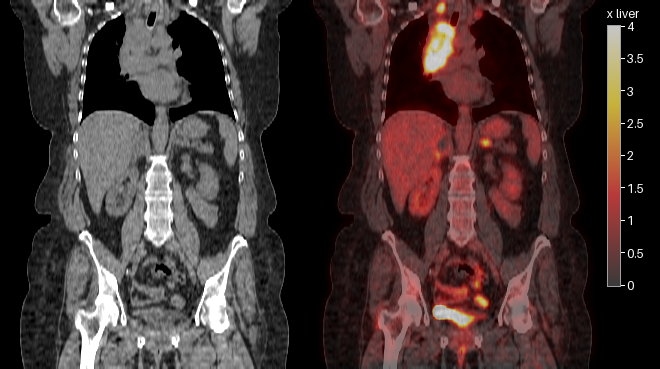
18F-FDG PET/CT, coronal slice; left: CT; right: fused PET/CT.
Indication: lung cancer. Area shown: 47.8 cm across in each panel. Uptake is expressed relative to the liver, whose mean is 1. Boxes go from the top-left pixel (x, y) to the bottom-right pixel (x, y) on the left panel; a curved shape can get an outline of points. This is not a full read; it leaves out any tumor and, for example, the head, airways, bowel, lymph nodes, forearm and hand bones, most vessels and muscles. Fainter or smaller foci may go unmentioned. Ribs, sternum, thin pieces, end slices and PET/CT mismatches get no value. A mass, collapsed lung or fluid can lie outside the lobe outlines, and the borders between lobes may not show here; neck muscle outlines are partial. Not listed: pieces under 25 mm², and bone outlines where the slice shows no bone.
The plane lies in the middle of the trunk.
| Structure | Location | Uptake |
|---|---|---|
| left adrenal gland | (174, 138) to (185, 146) | overlapped by the focus |
| right adrenal gland | (133, 156) to (136, 162) | - |
| urinary bladder | (136, 310) to (149, 318) and (164, 313) to (179, 321) | peak above 4 times the liver's mean, the top of the scale |
| left kidney | (196, 163) to (219, 199) | mean uptake 1.0 times the liver's |
| right kidney | (106, 166) to (138, 215) | mean uptake 1.3 times the liver's |
| liver | (78, 109) to (141, 212) | here 1.1 times the whole liver's mean |
| left lower lobe | (170, 75) to (234, 121) | mean uptake 0.3 times the liver's |
| right lower lobe | (82, 81) to (154, 124) | mean uptake 0.3 times the liver's |
| right middle lobe | (85, 69) to (134, 87) | - |
| left upper lobe | (167, 13) to (223, 83) | mean uptake 0.2 times the liver's |
| right upper lobe | (86, 16) to (124, 71) | mean uptake 0.2 times the liver's |
| pancreas | (199, 144) to (213, 155) | - |
| spleen | (215, 113) to (236, 165) | mean uptake 0.8 times the liver's |
| stomach | (175, 116) to (206, 137) | mean uptake 1.0 times the liver's; in or next to it: peak uptake 3.1 times the liver's mean |
| left thyroid lobe | (158, 6) to (162, 18) | - |
| myocardium | (182, 94) to (187, 102) | - |
| left atrium | (141, 69) to (176, 99) | mean uptake 0.7 times the liver's |
| aorta | (152, 109) to (168, 149) and (153, 34) to (171, 46) | mean uptake 0.8 times the liver's |
| left iliac artery | (176, 241) to (179, 246) | - |
| right iliac artery | (126, 269) to (129, 274) and (130, 256) to (134, 262) | - |
| left iliac vein | outline (171, 238) (183, 253) (184, 259) (194, 269) (194, 284) (187, 266) (179, 253) (172, 252) (171, 249) (167, 249) (165, 246) (165, 241) (170, 241) | - |
| right iliac vein | outline (140, 241) (143, 241) (143, 252) (138, 260) (138, 265) (136, 266) (134, 274) (130, 277) (133, 260) (135, 259) (136, 250) (138, 249) | - |
| pulmonary artery | (133, 50) to (172, 71) | mean uptake 0.7 times the liver's |
| left gluteus medius | (235, 247) to (253, 312) | mean uptake 0.3 times the liver's |
| right gluteus medius | (65, 241) to (87, 312) | mean uptake 0.4 times the liver's |
| left gluteus minimus | (226, 272) to (238, 315) | mean uptake 0.2 times the liver's |
| right gluteus minimus | (82, 263) to (98, 305) | mean uptake 0.4 times the liver's |
| left iliopsoas | outline (174, 181) (178, 184) (184, 212) (187, 213) (187, 218) (190, 219) (196, 231) (199, 259) (206, 260) (207, 256) (213, 256) (218, 250) (228, 250) (227, 259) (222, 268) (213, 277) (208, 277) (207, 280) (202, 280) (199, 277) (196, 269) (191, 265) (180, 246) (173, 209) (174, 191) (172, 190) (172, 184) and (217, 338) to (225, 349) | mean uptake 0.3 times the liver's |
| right iliopsoas | outline (140, 178) (142, 178) (144, 184) (143, 224) (140, 237) (132, 259) (123, 269) (121, 277) (114, 277) (98, 259) (95, 244) (96, 241) (99, 241) (106, 250) (116, 256) (117, 260) (120, 259) (125, 216) (135, 199) | mean uptake 0.3 times the liver's |
| left ilium and acetabulum | outline (237, 235) (243, 238) (246, 246) (240, 246) (231, 260) (223, 291) (225, 305) (207, 305) (204, 312) (199, 316) (198, 324) (196, 324) (195, 316) (204, 293) (206, 281) (224, 268) (232, 249) (232, 241) (235, 240) | mean uptake 0.6 times the liver's |
| left inferior pubic (ischiopubic) ramus | (171, 335) to (179, 346) | - |
| right ilium and acetabulum | outline (81, 231) (88, 231) (97, 259) (116, 278) (117, 293) (121, 300) (125, 324) (122, 324) (121, 316) (117, 315) (113, 305) (108, 305) (107, 302) (97, 302) (99, 293) (97, 266) (92, 259) (89, 247) (86, 246) (83, 240) (80, 240) | mean uptake 0.8 times the liver's |
| right inferior pubic (ischiopubic) ramus | (138, 338) to (144, 346) | - |
| left clavicle | (190, 0) to (195, 5) | - |
| right clavicle | (106, 3) to (113, 8) | - |
| left femur | (201, 303) to (228, 334) | mean uptake 0.4 times the liver's |
| right femur | (75, 300) to (118, 368) | mean uptake 0.5 times the liver's |
| left humerus | (228, 0) to (245, 15) | mean uptake 0.4 times the liver's |
| right humerus | (54, 0) to (80, 24) | mean uptake 0.4 times the liver's |
| vertebrae (parts of five levels) | (147, 156) to (169, 174) and (145, 175) to (170, 193) and (145, 197) to (172, 215) and (145, 216) to (171, 234) and (152, 238) to (165, 243) | mean uptake 0.8 times the liver's |
| right ribs | (111, 13) to (119, 18) and (98, 22) to (104, 27) and (89, 34) to (93, 40) and (84, 47) to (88, 52) and (82, 59) to (85, 65) and (81, 75) to (84, 83) and (79, 91) to (82, 99) and (78, 113) to (81, 121) and (73, 131) to (76, 140) and (74, 150) to (76, 155) and (75, 172) to (79, 180) | - |
| left ribs | (187, 13) to (195, 15) and (202, 19) to (206, 24) and (213, 31) to (217, 37) and (219, 44) to (223, 49) and (223, 59) to (226, 65) and (226, 75) to (229, 83) and (229, 91) to (233, 99) and (234, 109) to (237, 118) and (239, 131) to (242, 140) and (240, 150) to (243, 158) and (239, 172) to (242, 180) | - |
On PET there is increased uptake at (129, 303) to (170, 327), in or next to the urinary bladder (peak above 4 times the liver's mean, the top of the scale).
An area of increased uptake lies in the chest, right of the midline, next to the pulmonary artery and the right upper lobe, covering (119, 22) to (153, 74); peak above 4 times the liver's mean, the top of the scale. A focus of increased uptake lies in the lower neck or upper chest, right of the midline, at (133, 0) to (143, 15); peak above 4 times the liver's mean, the top of the scale. There is a focus of increased uptake over the left adrenal gland (peak uptake 3.1 times the liver's mean), at (179, 138) to (186, 146). Focal uptake in the lower neck or upper chest, left of the midline, next to the left upper lobe, at (174, 13) to (177, 15): peak uptake 1.4 times the liver's mean.
There is increased uptake outside the named organs at (173, 297) to (184, 305), (172, 281) to (176, 287) and (158, 347) to (160, 349) (highest among them: peak uptake 3.6 times the liver's mean).